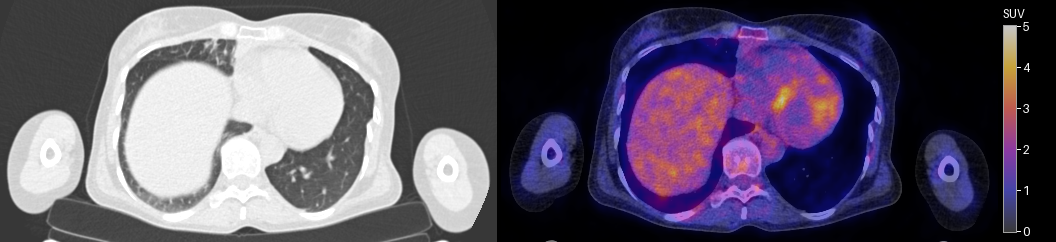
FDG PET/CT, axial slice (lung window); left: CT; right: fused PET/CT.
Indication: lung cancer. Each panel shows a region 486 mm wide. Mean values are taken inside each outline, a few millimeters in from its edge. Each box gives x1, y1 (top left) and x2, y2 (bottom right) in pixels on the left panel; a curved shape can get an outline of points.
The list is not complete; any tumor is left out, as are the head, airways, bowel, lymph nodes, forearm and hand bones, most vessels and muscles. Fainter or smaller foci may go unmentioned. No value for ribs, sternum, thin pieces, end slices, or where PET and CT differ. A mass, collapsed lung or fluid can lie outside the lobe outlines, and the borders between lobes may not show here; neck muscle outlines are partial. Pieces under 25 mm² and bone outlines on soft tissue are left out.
Lower chest and upper abdomen.
| Structure | Location | Uptake |
|---|---|---|
| liver | x1=127 y1=65 x2=229 y2=193 | SUVmean 2.5 |
| left lower lobe | x1=266 y1=126 x2=366 y2=212 | SUVmean 0.5 |
| right lower lobe | outline 147,60 172,65 150,76 138,91 129,112 123,151 132,175 150,193 169,197 200,188 209,176 213,151 227,120 251,125 248,131 223,143 219,175 211,190 197,204 179,212 163,212 139,199 127,184 119,164 118,139 127,74 136,63 | SUVmean 1.1 |
| right middle lobe | x1=139 y1=39 x2=235 y2=76 | SUVmean 0.8 |
| left upper lobe | outline 309,48 336,57 371,86 374,101 372,116 366,125 335,128 343,116 343,89 332,69 312,55 | SUVmean 0.4 |
| myocardium | outline 315,79 329,79 339,86 343,111 336,127 326,138 304,147 293,144 289,134 309,137 320,131 337,107 335,92 329,87 316,88 300,98 284,102 279,110 276,102 295,86 | SUVmean 2.0 |
| left atrium | x1=273 y1=114 x2=288 y2=133 | - |
| right atrium | x1=235 y1=69 x2=275 y2=118 | SUVmean 1.7 |
| left ventricle | x1=278 y1=88 x2=336 y2=136 | SUVmean 2.4 |
| right ventricle | x1=258 y1=52 x2=326 y2=101 | SUVmean 1.9 |
| aorta | x1=260 y1=137 x2=283 y2=162 | SUVmean 2.0 |
| inferior vena cava | x1=233 y1=100 x2=263 y2=122 | - |
| left deep back muscles | x1=249 y1=199 x2=289 y2=221 | SUVmean 1.1 |
| right deep back muscles | x1=200 y1=202 x2=239 y2=222 | SUVmean 1.1 |
| left humerus | x1=437 y1=156 x2=457 y2=182 | SUVmean 0.9 |
| right humerus | x1=40 y1=139 x2=60 y2=166 | SUVmean 1.1 |
| sternum | x1=237 y1=26 x2=267 y2=39 | - |
| vertebrae (parts of two levels) | x1=223 y1=140 x2=259 y2=178 and x1=210 y1=186 x2=271 y2=206 and x1=241 y1=206 x2=245 y2=218 | SUVmean 2.2 |
| right ribs | x1=138 y1=45 x2=157 y2=56 and x1=121 y1=68 x2=128 y2=81 and x1=116 y1=96 x2=123 y2=115 and x1=113 y1=128 x2=118 y2=148 and x1=118 y1=168 x2=135 y2=199 and x1=164 y1=209 x2=192 y2=219 | - |
| left ribs | x1=341 y1=57 x2=357 y2=70 and x1=370 y1=80 x2=377 y2=96 and x1=373 y1=106 x2=379 y2=122 and x1=367 y1=125 x2=371 y2=141 and x1=360 y1=157 x2=368 y2=179 and x1=300 y1=209 x2=332 y2=219 | - |